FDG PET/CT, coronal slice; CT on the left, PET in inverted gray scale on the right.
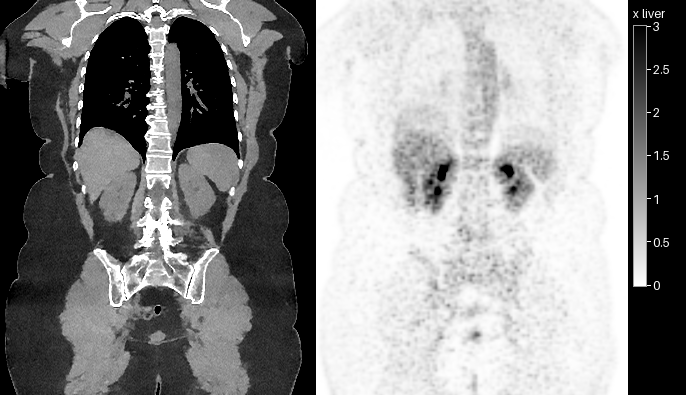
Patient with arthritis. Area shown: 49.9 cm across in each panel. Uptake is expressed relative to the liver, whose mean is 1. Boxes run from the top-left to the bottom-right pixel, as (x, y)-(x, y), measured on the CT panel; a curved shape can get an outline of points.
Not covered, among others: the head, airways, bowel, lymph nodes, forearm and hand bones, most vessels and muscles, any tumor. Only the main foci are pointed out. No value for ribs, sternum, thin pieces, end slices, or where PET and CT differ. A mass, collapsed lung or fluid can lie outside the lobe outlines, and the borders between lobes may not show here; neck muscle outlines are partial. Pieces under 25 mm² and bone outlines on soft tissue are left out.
The plane lies in the back part of the trunk.
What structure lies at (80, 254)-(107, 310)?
Right gluteus medius, mean uptake 0.2 times the liver's.
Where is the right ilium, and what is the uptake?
Outline (93, 249) (104, 250) (106, 259) (112, 264) (118, 265) (123, 286) (122, 290) (125, 295) (125, 299) (122, 299) (118, 305) (112, 305) (109, 301) (107, 269) (93, 253); mean uptake 0.6 times the liver's.
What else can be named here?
Left ilium: (186, 247)-(218, 303); mean uptake 0.6 times the liver's
Vertebrae (parts of 16 levels): (144, 4)-(165, 13) and (160, 7)-(176, 19) and (140, 14)-(150, 20) and (149, 27)-(165, 40) and (149, 41)-(165, 53) and (151, 55)-(163, 65) and (152, 66)-(162, 78) and (155, 80)-(160, 81) and (152, 89)-(160, 90) and (154, 92)-(164, 103) and (147, 105)-(165, 116) and (146, 119)-(168, 134) and (146, 135)-(171, 151) and (145, 154)-(170, 170) and (146, 175)-(169, 188) and (144, 197)-(150, 206) and (161, 197)-(171, 211) and outline (166, 210) (171, 219) (182, 220) (183, 223) (169, 223) (168, 221) (165, 224) (167, 228) (163, 234) (161, 234) (157, 226) (154, 226) (149, 234) (146, 226) (144, 224) (138, 225) (136, 221) (148, 211) (148, 215) (152, 220) (159, 220) (163, 224) and (133, 227)-(151, 246) and (159, 227)-(181, 245); mean uptake 0.7 times the liver's
Right lower lobe: (79, 61)-(148, 159); mean uptake 0.4 times the liver's
Liver: (77, 126)-(139, 203); mean uptake on this slice 1.2 times the whole liver's mean
Spleen: (186, 142)-(237, 190); mean uptake 0.9 times the liver's
Left scapula: outline (202, 0) (212, 4) (218, 4) (222, 0) (229, 0) (226, 2) (225, 8) (234, 17) (237, 17) (242, 25) (242, 30) (249, 36) (248, 43) (246, 45) (243, 43) (243, 35) (237, 20) (233, 19) (229, 13) (207, 5)
Right upper lobe: (85, 16)-(148, 83); mean uptake 0.2 times the liver's
Right deep back muscles: (133, 0)-(149, 9)
Right psoas: (131, 177)-(144, 218); mean uptake 0.2 times the liver's
Left kidney: (179, 162)-(215, 215)
Sacrum: (121, 250)-(193, 298); mean uptake 0.6 times the liver's
Right gluteus maximus: (63, 282)-(126, 394); mean uptake 0.3 times the liver's
Aorta: (165, 42)-(181, 130); mean uptake 0.9 times the liver's
Left deep back muscles: (160, 0)-(177, 8); mean uptake 0.4 times the liver's
Left gluteus medius: (205, 255)-(228, 306); mean uptake 0.2 times the liver's
Left upper lobe: (168, 16)-(228, 69); mean uptake 0.2 times the liver's
Right kidney: (99, 171)-(135, 220)
Left psoas: (172, 185)-(175, 195)
Right scapula: outline (76, 0) (85, 0) (84, 8) (86, 10) (104, 10) (108, 8) (102, 13) (87, 14) (77, 21) (72, 27) (71, 38) (67, 46) (63, 43) (63, 37) (70, 34) (73, 22) (80, 15)
Right ribs: outline (131, 11) (138, 15) (140, 18) (136, 19) (130, 15) (122, 15) (118, 16) (117, 18) (110, 19) (106, 23) (110, 16) (120, 14) (121, 12) and (144, 25)-(147, 31) and (92, 35)-(97, 43) and (84, 52)-(88, 60) and (80, 67)-(84, 75) and (79, 84)-(82, 90) and (77, 101)-(81, 109) and (76, 117)-(79, 126) and (75, 137)-(78, 146) and (73, 162)-(76, 169) and (82, 185)-(84, 193)
Left lower lobe: (173, 59)-(238, 158); mean uptake 0.3 times the liver's
Left gluteus maximus: (190, 279)-(248, 394); mean uptake 0.2 times the liver's
Left ribs: (178, 9)-(195, 15) and (165, 25)-(168, 31) and (210, 27)-(217, 34) and (221, 44)-(226, 53) and (227, 61)-(231, 69) and (230, 77)-(234, 86) and (232, 95)-(236, 103) and (235, 110)-(237, 120) and (237, 132)-(241, 140) and (238, 160)-(242, 169) and (230, 187)-(234, 195)
On PET there is increased uptake at (183, 164)-(197, 179), (191, 186)-(201, 194) and (200, 180)-(203, 184), in or next to the left kidney (highest among them: peak above 3 times the liver's mean, the top of the scale). On PET there is increased uptake at (109, 179)-(117, 188), (112, 185)-(125, 203) and (114, 160)-(135, 181), in or next to the right kidney (highest among them: peak above 3 times the liver's mean, the top of the scale).